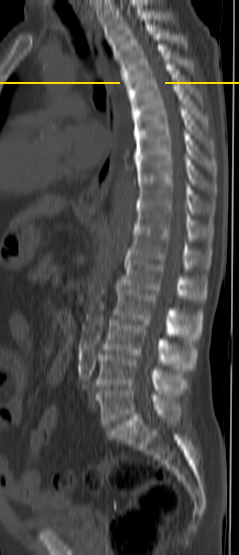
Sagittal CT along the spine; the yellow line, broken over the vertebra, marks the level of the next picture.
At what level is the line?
The line runs through the body of T5.
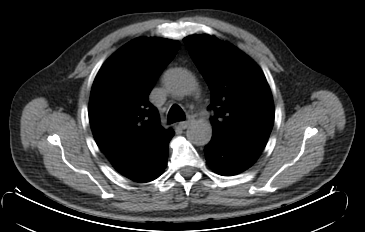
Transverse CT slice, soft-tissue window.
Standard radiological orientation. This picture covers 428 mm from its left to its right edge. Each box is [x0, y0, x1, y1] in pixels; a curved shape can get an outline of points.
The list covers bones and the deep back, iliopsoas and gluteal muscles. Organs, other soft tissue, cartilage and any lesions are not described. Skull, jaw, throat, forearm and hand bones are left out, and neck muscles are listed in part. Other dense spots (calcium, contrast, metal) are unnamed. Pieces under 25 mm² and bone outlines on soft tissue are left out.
Structures:
T5 vertebra: [171, 137, 200, 168] and [176, 177, 199, 193]
Part of T6: [160, 181, 173, 190] and [205, 182, 215, 187] and [192, 173, 200, 179] and [175, 174, 182, 178]
Left 3rd rib: [263, 68, 274, 92]
Left 4th rib: [275, 109, 280, 127]
Left 5th rib: [265, 139, 274, 155]
Left 6th rib: outline 202,162 207,170 222,177 243,174 251,176 244,182 221,186 200,169
Right 3rd rib: [88, 60, 102, 84]
Right 4th rib: [82, 107, 87, 127]
Right 5th rib: [88, 140, 98, 156]
Right 6th rib: outline 104,167 109,168 124,179 127,186 134,188 125,188 114,182 105,174 103,171 and [149, 163, 174, 186]
Sternum: [159, 22, 188, 38]
Left scapula: outline 308,127 314,128 315,133 305,140 298,158 275,176 272,184 276,188 250,192 251,186 263,186 283,165 296,157 301,149 304,132
Right scapula: outline 55,134 59,137 65,159 72,166 86,171 112,196 103,197 100,188 88,175 73,169 64,161 60,147 48,140 49,136
Left deep back muscles: [191, 183, 216, 199]
Right deep back muscles: [156, 185, 183, 203]